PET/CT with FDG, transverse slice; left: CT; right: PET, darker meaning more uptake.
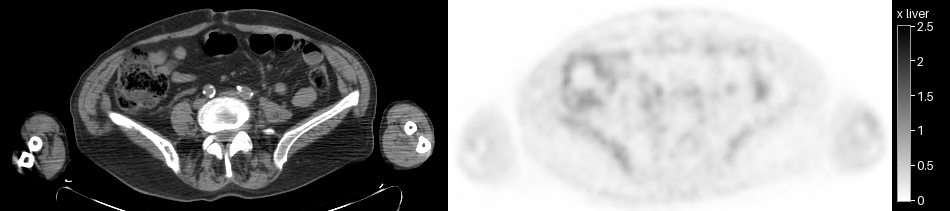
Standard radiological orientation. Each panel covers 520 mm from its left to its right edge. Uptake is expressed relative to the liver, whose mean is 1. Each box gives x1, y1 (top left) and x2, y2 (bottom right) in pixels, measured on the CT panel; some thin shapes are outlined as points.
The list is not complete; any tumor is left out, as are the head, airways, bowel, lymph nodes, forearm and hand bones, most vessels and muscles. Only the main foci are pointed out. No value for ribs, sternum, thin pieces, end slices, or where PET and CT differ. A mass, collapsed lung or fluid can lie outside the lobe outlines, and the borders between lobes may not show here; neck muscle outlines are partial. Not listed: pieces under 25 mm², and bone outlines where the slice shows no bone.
Level of the iliac crests.
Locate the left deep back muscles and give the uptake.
At x1=235 y1=151 x2=274 y2=187; mean uptake 0.2 times the liver's.
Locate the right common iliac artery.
At x1=203 y1=85 x2=214 y2=96.
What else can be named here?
Left common iliac vein: x1=221 y1=88 x2=245 y2=98
Right deep back muscles: x1=181 y1=152 x2=223 y2=189; mean uptake 0.3 times the liver's
Right psoas: x1=171 y1=103 x2=194 y2=135; mean uptake 0.3 times the liver's
Right gluteus medius: outline 123,128 133,130 147,138 160,151 162,158 153,157 127,139 122,134; mean uptake 0.3 times the liver's
Left psoas: x1=257 y1=100 x2=288 y2=121; mean uptake 0.2 times the liver's
Left ilium: outline 354,92 358,93 355,104 300,135 290,145 281,168 275,164 275,151 287,133 329,111; mean uptake 0.5 times the liver's
Right ilium: outline 111,113 118,114 167,141 176,154 178,171 175,172 167,164 162,151 153,141 135,129 114,122 110,117; mean uptake 0.7 times the liver's
Left common iliac artery: x1=237 y1=86 x2=253 y2=98
Left gluteus medius: outline 341,113 344,114 343,121 333,131 291,153 292,146 299,138; mean uptake 0.2 times the liver's
Vertebrae (parts of two levels): x1=199 y1=98 x2=247 y2=132 and x1=265 y1=130 x2=272 y2=133 and x1=237 y1=132 x2=251 y2=148 and x1=203 y1=136 x2=213 y2=149 and x1=230 y1=138 x2=246 y2=155 and x1=208 y1=143 x2=221 y2=158 and x1=225 y1=155 x2=230 y2=176
Right common iliac vein: x1=193 y1=99 x2=204 y2=108